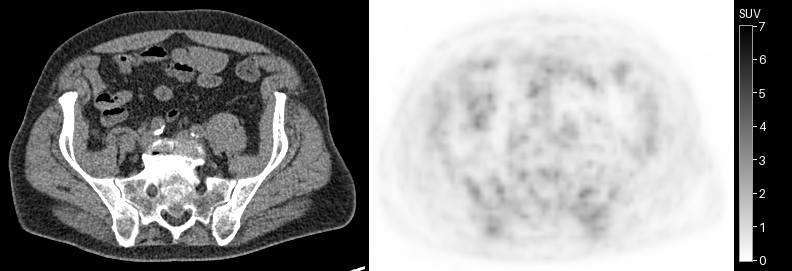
[18F]FDG PET/CT, axial slice; CT on the left, PET in inverted gray scale on the right.
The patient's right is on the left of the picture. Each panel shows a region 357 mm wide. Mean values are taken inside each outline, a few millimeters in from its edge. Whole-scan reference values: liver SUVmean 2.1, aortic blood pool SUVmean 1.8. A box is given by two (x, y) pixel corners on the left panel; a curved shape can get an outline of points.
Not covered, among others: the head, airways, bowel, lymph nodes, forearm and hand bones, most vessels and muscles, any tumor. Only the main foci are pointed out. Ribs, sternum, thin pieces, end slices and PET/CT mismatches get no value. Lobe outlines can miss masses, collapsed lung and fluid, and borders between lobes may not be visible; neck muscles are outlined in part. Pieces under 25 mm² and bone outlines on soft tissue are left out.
The slice passes through the pelvis.
Left iliac artery: (190, 124)-(205, 137). The right iliac artery is at (150, 117)-(165, 134). The left iliac vein is at (178, 130)-(209, 160). Right iliac vein: (138, 132)-(154, 148). Left deep back muscles, (183, 226)-(209, 245), SUVmean about 0.6. The right deep back muscles are at (141, 226)-(169, 245), SUVmean about 0.7. Left gluteus maximus (241, 200)-(308, 239): SUVmean about 0.6. The right gluteus maximus is at (52, 206)-(109, 240), SUVmean about 0.6. Left gluteus medius, outline (304, 117) (311, 118) (319, 130) (326, 155) (325, 179) (319, 185) (290, 194) (265, 210) (247, 216) (247, 207) (261, 187) (286, 169) (300, 153), SUVmean about 0.7. Right gluteus medius, outline (35, 129) (40, 129) (43, 134) (54, 162) (102, 201) (108, 211) (106, 219) (41, 191) (30, 182) (26, 173) (26, 149), SUVmean about 0.7. Left gluteus minimus, (276, 104)-(302, 169), SUVmean about 0.9. The right gluteus minimus is at (49, 112)-(69, 168), SUVmean about 0.8. The left iliopsoas is at (206, 97)-(275, 174), SUVmean about 0.8. The right iliopsoas is at (73, 117)-(135, 176), SUVmean about 0.8. The left ilium is at outline (275, 92) (285, 95) (285, 154) (249, 198) (238, 218) (234, 236) (219, 245) (213, 236) (213, 212) (229, 202) (235, 183) (259, 174) (272, 156), SUVmean about 1.7. The right ilium is at outline (67, 92) (77, 94) (72, 107) (75, 159) (95, 177) (114, 178) (120, 197) (137, 212) (137, 234) (132, 245) (119, 243) (112, 228) (109, 207) (62, 154) (59, 137) (64, 126) (64, 110) (59, 98), SUVmean about 1.8. Sacrum (116, 154)-(234, 239): SUVmean about 1.6.